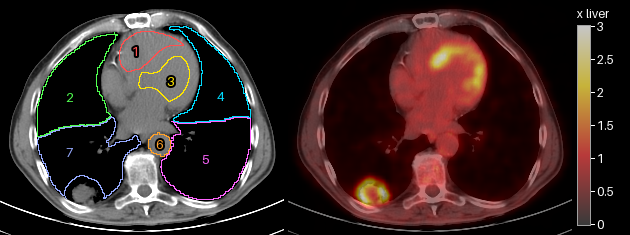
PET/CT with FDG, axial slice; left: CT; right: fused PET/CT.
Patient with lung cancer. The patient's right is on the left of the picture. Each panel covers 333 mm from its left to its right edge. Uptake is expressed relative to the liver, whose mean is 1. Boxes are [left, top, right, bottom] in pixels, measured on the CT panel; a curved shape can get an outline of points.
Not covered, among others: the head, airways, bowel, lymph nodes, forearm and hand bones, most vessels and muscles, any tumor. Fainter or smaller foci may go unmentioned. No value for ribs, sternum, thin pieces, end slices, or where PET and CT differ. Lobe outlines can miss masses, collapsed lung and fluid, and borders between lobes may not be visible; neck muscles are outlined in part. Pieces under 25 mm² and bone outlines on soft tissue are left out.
The slice passes through the chest.
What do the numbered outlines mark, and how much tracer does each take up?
1: right ventricle, mean uptake 1.0 times the liver's
2: right middle lobe, mean uptake 0.2 times the liver's
3: left ventricle, mean uptake 1.0 times the liver's
4: left upper lobe, mean uptake 0.2 times the liver's
5: left lower lobe, mean uptake 0.2 times the liver's
6: aorta, mean uptake 0.9 times the liver's
7: right lower lobe, mean uptake 0.3 times the liver's
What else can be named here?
Myocardium: outline 170,46 186,47 195,56 199,67 196,93 181,107 170,104 184,92 190,78 188,63 181,55 171,56 156,71 141,71 160,51; mean uptake 1.6 times the liver's
Left atrium: [120, 88, 168, 132]; mean uptake 0.9 times the liver's
Right atrium: [101, 60, 127, 107]; mean uptake 0.8 times the liver's
Left deep back muscles: [150, 204, 186, 218]; mean uptake 0.4 times the liver's
Right deep back muscles: [102, 204, 142, 218]; mean uptake 0.4 times the liver's
Sternum: [124, 13, 151, 27]
Vertebrae (parts of two levels): [115, 155, 175, 208] and [143, 205, 147, 213]; mean uptake 1.1 times the liver's
Right ribs: [49, 49, 68, 67] and [31, 92, 38, 113] and [29, 128, 36, 148] and [37, 162, 47, 185] and [63, 200, 91, 212]
Left ribs: [211, 40, 231, 60] and [245, 86, 253, 105] and [251, 126, 257, 147] and [240, 161, 251, 186] and [181, 197, 215, 207]
A focus of increased uptake lies in the chest, right of the midline, next to the right lower lobe and a right rib, at [67, 178, 101, 205]; peak above 3 times the liver's mean, the top of the scale.